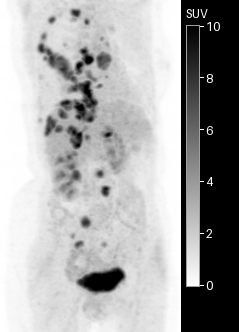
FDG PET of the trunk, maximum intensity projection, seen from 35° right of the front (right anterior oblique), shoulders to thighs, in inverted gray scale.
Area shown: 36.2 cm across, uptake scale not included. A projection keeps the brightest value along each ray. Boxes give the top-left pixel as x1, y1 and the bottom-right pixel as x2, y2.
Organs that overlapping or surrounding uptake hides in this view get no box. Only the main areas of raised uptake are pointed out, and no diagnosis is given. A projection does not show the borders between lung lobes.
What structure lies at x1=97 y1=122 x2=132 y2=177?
Left kidney, SUV up to 5.1 here.
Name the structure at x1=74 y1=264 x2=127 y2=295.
Bladder, peak above the display maximum of SUV 10.
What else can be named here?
Right kidney: x1=50 y1=142 x2=87 y2=204; SUV up to 7.8 here
Increased uptake in the chest, near the midline covers x1=73 y1=45 x2=94 y2=76 (peak above the display maximum of SUV 10). An area of increased uptake lies in the chest, right of the midline, covering x1=58 y1=75 x2=99 y2=123; peak above the display maximum of SUV 10. There is a focus of increased uptake over the spine (peak above the display maximum of SUV 10), at x1=68 y1=125 x2=88 y2=149. A focus of increased uptake lies over the spine, at x1=99 y1=185 x2=111 y2=197; SUV up to 9.3 here. Focal uptake in the lower neck or upper chest, right of the midline, at x1=69 y1=8 x2=82 y2=18: SUV up to 8.7 here. There is a focus of increased uptake in the chest, right of the midline (SUV up to 8.4 here), at x1=36 y1=41 x2=53 y2=56.
There is also increased uptake at x1=43 y1=115 x2=57 y2=136, x1=54 y1=124 x2=65 y2=132 and x1=102 y1=131 x2=113 y2=138 on this projection (highest among them: SUV up to 9.7 here).